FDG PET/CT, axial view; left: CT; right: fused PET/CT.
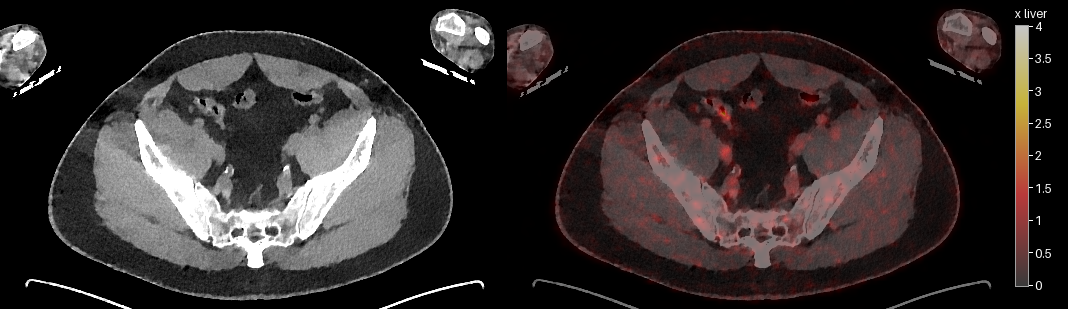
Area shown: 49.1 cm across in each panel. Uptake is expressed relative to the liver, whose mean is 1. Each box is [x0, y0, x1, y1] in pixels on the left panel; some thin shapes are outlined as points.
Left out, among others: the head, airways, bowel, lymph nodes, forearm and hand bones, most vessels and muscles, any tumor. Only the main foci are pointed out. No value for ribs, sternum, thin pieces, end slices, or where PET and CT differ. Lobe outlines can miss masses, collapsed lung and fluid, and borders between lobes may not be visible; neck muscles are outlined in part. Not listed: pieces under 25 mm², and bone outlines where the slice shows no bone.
The slice passes through the pelvis.
Structures:
- Left iliac artery: [309, 115, 319, 125]
- Right iliac artery: [195, 118, 203, 127]
- Left iliac vein: [284, 132, 299, 154]
- Right iliac vein: [212, 144, 225, 163]
- Left paraspinal muscles: [266, 248, 285, 264]; about 0.2 x liver
- Right paraspinal muscles: [223, 245, 247, 264]; about 0.3 x liver
- Left gluteus maximus: outline 397,201 404,206 404,213 396,228 384,239 319,264 307,267 298,264 298,251 311,241 335,229 367,220; about 0.3 x liver
- Right gluteus maximus: outline 100,197 113,201 158,228 200,241 213,252 216,264 201,267 161,256 135,244 107,222 98,205; about 0.2 x liver
- Left gluteus medius: outline 397,126 408,132 411,144 410,170 404,185 393,196 373,207 329,225 329,215 381,170; about 0.2 x liver
- Right gluteus medius: outline 104,131 114,132 120,160 128,174 146,191 173,206 179,214 177,222 157,219 101,194 95,176 95,148; about 0.2 x liver
- Left gluteus minimus: [355, 121, 394, 185]; about 0.3 x liver
- Right gluteus minimus: outline 121,123 130,124 137,157 162,193 135,179 124,167 117,134; about 0.3 x liver
- Left iliopsoas muscle: [294, 108, 370, 173]; about 0.2 x liver
- Right iliopsoas muscle: [143, 111, 211, 174]; about 0.2 x liver
- Left iliac bone: outline 370,117 375,117 375,133 366,167 344,186 314,232 301,238 302,211 312,192 312,180 335,170 347,158; about 0.3 x liver
- Right iliac bone: outline 136,120 142,122 166,161 191,179 195,198 208,219 206,238 199,238 193,232 163,186 147,172 136,136; about 0.4 x liver
- Sacrum: [196, 185, 309, 264]; about 0.3 x liver